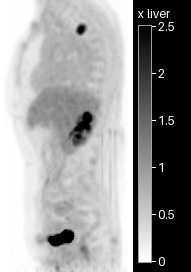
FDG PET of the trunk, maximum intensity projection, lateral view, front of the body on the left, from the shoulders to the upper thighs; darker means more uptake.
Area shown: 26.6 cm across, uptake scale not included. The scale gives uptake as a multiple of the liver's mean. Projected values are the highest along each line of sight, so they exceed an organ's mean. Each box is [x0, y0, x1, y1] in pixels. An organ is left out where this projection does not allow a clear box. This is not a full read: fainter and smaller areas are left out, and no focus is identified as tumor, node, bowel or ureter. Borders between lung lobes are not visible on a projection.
| Structure | Location | Uptake |
|---|---|---|
| liver | [25, 82, 101, 157] | projected value about 1.0 x the liver's mean |
| urinary bladder | [45, 229, 74, 247] | peak above 2.5 times the liver's mean, the top of the scale |
| kidney region | [64, 109, 96, 150] | peak above 2.5 times the liver's mean, the top of the scale |
Focal uptake at the level of the chest, at [76, 25, 86, 34]: peak above 2.5 times the liver's mean, the top of the scale.